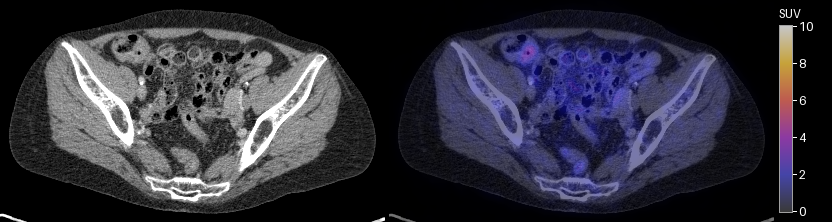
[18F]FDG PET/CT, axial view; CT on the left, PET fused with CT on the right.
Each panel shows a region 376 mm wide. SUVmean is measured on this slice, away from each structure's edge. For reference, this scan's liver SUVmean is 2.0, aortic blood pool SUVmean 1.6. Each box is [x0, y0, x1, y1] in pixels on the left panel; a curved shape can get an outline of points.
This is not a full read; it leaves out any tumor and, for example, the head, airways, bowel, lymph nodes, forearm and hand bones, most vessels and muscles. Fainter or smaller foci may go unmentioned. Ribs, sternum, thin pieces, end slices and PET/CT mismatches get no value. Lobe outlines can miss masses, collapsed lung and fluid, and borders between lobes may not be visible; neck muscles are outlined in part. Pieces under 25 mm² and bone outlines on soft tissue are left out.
The slice passes through the pelvis.
Structures:
Right iliac artery: [139, 76, 144, 83]
Left iliac vein: [239, 95, 250, 109]
Right iliac vein: [137, 86, 145, 98]
Left gluteus maximus: outline 316,141 322,142 321,151 307,162 266,178 245,191 233,192 237,183 271,159 289,155; mean SUV 0.6
Right gluteus maximus: outline 54,119 118,153 142,176 150,189 140,191 116,172 60,145 51,131; mean SUV 0.5
Left gluteus medius: outline 331,81 338,90 338,98 327,128 289,148 271,151 283,130 320,106; mean SUV 0.8
Right gluteus medius: outline 49,64 55,64 68,95 113,136 113,141 102,140 51,111 46,80; mean SUV 0.8
Left gluteus minimus: outline 320,67 329,70 330,78 318,103 289,125 282,126 283,121 313,91; mean SUV 0.8
Right gluteus minimus: outline 60,53 67,56 78,85 101,110 102,118 92,114 69,91 60,71; mean SUV 0.7
Left iliopsoas muscle: [248, 58, 310, 111]; mean SUV 0.7
Right iliopsoas muscle: [80, 47, 135, 100]; mean SUV 0.8
Left iliac bone: outline 317,55 324,55 325,60 316,72 309,94 279,124 264,151 240,171 243,146 257,119 294,88; mean SUV 1.1
Right iliac bone: outline 63,41 82,56 102,85 124,102 135,135 132,145 126,145 114,132 100,107 80,86; mean SUV 1.1
Sacrum: [145, 176, 228, 200]; mean SUV 1.0